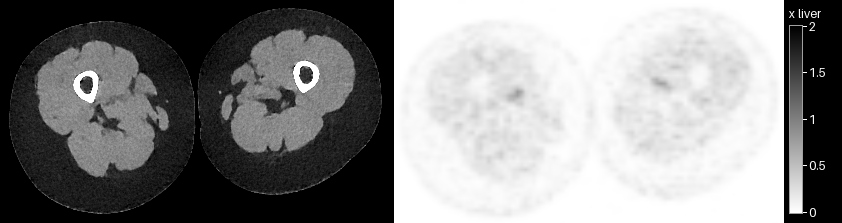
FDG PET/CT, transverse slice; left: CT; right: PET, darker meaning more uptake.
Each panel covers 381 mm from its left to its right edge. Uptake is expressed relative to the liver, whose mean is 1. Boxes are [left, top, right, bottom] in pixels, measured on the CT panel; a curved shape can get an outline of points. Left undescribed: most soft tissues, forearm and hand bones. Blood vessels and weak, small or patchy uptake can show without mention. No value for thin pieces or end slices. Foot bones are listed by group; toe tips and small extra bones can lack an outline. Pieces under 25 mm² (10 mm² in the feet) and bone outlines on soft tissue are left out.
Thigh level.
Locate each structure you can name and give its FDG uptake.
| Structure | Location | Uptake |
|---|---|---|
| left femur | [292, 60, 319, 91] | about 0.1 x liver |
| right femur | [73, 69, 98, 102] | about 0.1 x liver |